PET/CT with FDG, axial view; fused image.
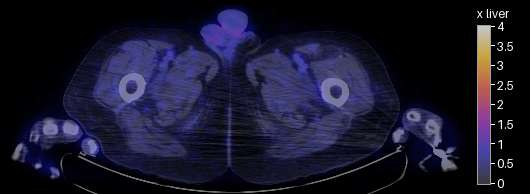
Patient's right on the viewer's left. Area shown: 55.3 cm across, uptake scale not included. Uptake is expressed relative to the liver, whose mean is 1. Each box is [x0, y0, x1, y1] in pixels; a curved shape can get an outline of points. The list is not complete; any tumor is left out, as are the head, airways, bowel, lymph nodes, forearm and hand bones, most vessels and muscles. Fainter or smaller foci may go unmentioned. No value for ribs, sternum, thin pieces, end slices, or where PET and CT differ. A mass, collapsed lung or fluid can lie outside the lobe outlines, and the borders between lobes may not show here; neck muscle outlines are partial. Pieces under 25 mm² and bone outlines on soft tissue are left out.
Level of the upper thighs, below the pelvic bones.
Left gluteus maximus [272, 115, 344, 156]: mean uptake 0.3 times the liver's. The right gluteus maximus is at [120, 111, 182, 155], mean uptake 0.4 times the liver's. The left femur is at [321, 77, 348, 106], mean uptake 0.4 times the liver's. The right femur is at [119, 73, 144, 102], mean uptake 0.4 times the liver's.